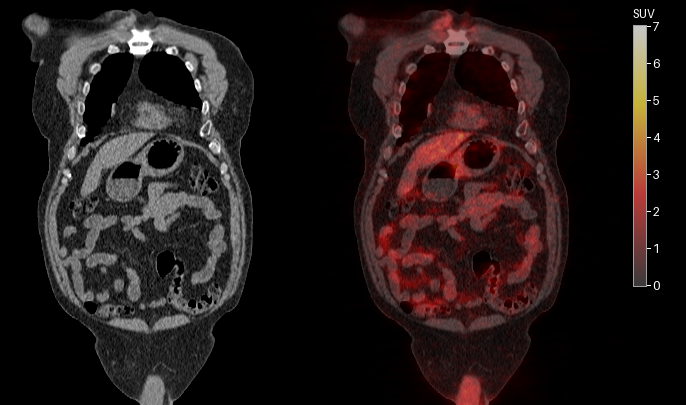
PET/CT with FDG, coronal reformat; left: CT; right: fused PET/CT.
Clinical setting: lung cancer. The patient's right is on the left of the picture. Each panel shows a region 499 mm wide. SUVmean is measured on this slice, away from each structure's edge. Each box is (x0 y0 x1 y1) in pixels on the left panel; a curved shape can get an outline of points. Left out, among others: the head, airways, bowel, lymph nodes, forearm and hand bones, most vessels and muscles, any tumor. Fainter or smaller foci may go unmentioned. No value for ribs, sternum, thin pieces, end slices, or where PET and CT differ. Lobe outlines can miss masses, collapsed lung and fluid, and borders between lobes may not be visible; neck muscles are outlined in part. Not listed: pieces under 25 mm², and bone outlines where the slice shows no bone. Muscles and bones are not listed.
The plane lies in the front part of the trunk.
| Structure | Location | Uptake |
|---|---|---|
| liver | outline 131,133 153,133 153,136 144,141 123,162 111,168 102,168 98,185 88,194 82,194 80,187 85,174 100,148 116,137 123,137 | mean SUV 2.1 |
| middle lobe of the right lung | (80 101 114 143) | mean SUV 0.3 |
| upper lobe of the left lung | (140 52 201 108) | mean SUV 0.4 |
| upper lobe of the right lung | (85 54 131 106) | mean SUV 0.4 |
| stomach with its contents | (106 139 182 201) | mean SUV 0.9 |
| right ventricle | (134 99 172 130) | mean SUV 1.2 |